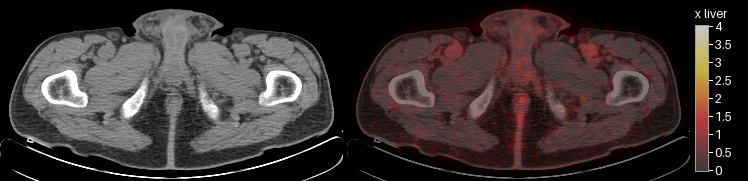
PET/CT with FDG, axial view; left: CT; right: fused PET/CT.
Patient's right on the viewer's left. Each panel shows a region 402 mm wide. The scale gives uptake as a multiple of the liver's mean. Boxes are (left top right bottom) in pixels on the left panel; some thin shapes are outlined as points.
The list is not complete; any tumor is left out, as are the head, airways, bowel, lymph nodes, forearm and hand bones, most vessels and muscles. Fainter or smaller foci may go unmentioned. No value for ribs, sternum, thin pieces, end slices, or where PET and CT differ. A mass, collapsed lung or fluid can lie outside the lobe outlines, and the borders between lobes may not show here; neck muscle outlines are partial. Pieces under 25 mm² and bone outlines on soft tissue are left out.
Pelvic level.
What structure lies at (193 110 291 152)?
Left gluteus maximus, about 0.3 x liver.
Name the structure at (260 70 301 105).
Left femur, about 0.1 x liver.
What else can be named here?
Left ischium: (201 93 217 118)
Right gluteus maximus: (49 113 148 149); about 0.3 x liver
Right ischiopubic ramus and ischium: (122 81 146 117)
Right femur: (41 70 86 106); about 0.2 x liver